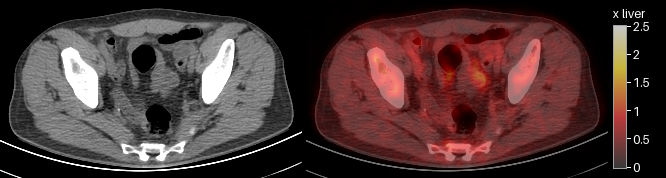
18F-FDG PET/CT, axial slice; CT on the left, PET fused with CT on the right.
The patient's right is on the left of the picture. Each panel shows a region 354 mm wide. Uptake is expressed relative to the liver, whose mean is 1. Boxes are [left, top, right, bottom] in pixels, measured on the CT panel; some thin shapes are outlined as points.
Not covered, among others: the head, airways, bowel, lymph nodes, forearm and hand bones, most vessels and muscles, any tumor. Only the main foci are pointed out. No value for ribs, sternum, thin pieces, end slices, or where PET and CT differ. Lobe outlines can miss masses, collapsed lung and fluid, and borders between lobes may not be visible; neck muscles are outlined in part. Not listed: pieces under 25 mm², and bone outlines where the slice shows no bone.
The slice passes through the pelvis.
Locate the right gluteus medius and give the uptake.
At [23, 53, 58, 112]; mean uptake 0.5 times the liver's.
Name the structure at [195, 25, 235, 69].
Left iliopsoas, mean uptake 0.5 times the liver's.
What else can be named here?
Right gluteus maximus: [31, 106, 121, 157]; mean uptake 0.4 times the liver's
Left ilium: [202, 40, 234, 103]; mean uptake 0.8 times the liver's
Left gluteus medius: [218, 39, 271, 111]; mean uptake 0.4 times the liver's
Left gluteus maximus: [186, 104, 263, 154]; mean uptake 0.4 times the liver's
Right gluteus minimus: outline 48,48 54,50 59,72 78,102 61,96 50,84 45,69; mean uptake 0.5 times the liver's
Left iliac artery: [191, 48, 196, 59]
Right ilium: [62, 48, 97, 107]; mean uptake 0.9 times the liver's
Right external iliac vein: [106, 55, 114, 76]
Left gluteus minimus: [224, 39, 249, 92]; mean uptake 0.4 times the liver's
Left external iliac vein: [187, 59, 193, 72]
Right iliopsoas: [58, 32, 103, 72]; mean uptake 0.5 times the liver's
Sacrum: [122, 141, 184, 160]
Right external iliac artery: [99, 45, 107, 56]